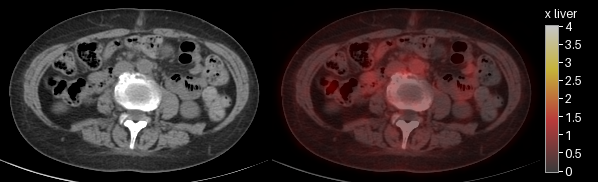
18F-FDG PET/CT, axial slice; left: CT; right: fused PET/CT.
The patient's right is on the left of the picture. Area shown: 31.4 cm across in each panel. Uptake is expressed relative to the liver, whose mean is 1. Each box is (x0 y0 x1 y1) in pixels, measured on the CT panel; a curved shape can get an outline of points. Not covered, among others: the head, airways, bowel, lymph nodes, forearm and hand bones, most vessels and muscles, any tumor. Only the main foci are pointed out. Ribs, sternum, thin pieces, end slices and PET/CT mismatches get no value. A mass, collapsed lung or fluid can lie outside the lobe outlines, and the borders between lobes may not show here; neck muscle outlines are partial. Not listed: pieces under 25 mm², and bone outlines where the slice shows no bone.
Abdominal level.
Left kidney at (181 101 198 118). The right kidney is at (57 106 64 110). Aorta: (136 60 152 73). IVC at (113 61 133 74). Left paraspinal muscles (138 128 185 153): about 0.4 x liver. The right paraspinal muscles are at (84 126 128 150), about 0.4 x liver. Left psoas muscle (161 92 176 118): about 0.3 x liver. Right psoas muscle (97 89 112 113): about 0.5 x liver. Vertebrae (parts of two levels) at (115 73 142 92) and (123 97 158 110) and (119 114 126 122) and outline 126,121 131,121 134,124 141,121 145,123 137,132 132,147 130,147 131,131 124,124.